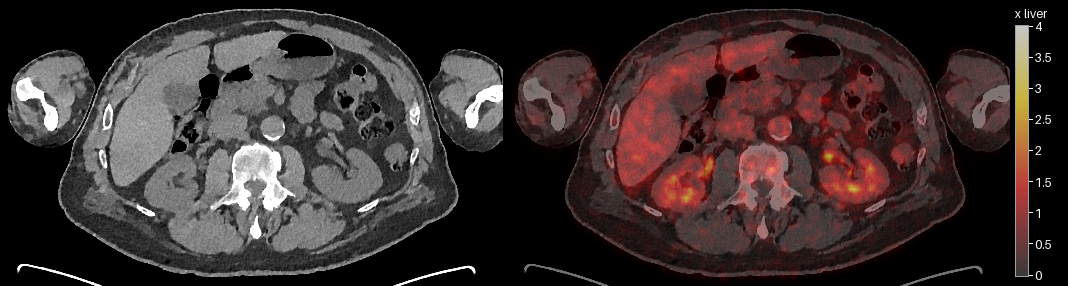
FDG PET/CT, axial slice; left: CT; right: fused PET/CT.
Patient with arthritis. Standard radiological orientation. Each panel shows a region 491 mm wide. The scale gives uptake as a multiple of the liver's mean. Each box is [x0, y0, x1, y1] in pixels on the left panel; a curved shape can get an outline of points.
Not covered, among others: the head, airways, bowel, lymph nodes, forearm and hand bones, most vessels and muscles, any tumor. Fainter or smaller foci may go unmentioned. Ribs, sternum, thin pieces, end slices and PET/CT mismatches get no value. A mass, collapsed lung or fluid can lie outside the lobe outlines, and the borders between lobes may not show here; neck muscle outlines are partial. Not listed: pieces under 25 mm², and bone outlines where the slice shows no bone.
Abdominal level.
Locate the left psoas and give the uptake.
At [283, 148, 304, 187]; mean uptake 0.2 times the liver's.
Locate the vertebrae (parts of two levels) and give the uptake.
At [211, 144, 294, 209] and [263, 196, 271, 209] and [242, 199, 248, 209] and [251, 218, 261, 237]; mean uptake 0.8 times the liver's.
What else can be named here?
Liver: [109, 46, 209, 185] and [213, 31, 285, 71]; here 0.9 times the whole liver's mean
Pancreas: [233, 78, 268, 112]; mean uptake 0.7 times the liver's
Aorta: [261, 115, 285, 137]; mean uptake 0.9 times the liver's
Inferior vena cava: [215, 115, 246, 139]; mean uptake 0.9 times the liver's
Right humerus: outline 32,74 45,100 56,109 57,125 54,129 44,125 44,110 39,100 18,97 17,81; mean uptake 0.1 times the liver's
Right ribs: [103, 104, 111, 129] and [100, 150, 107, 166] and [137, 204, 153, 215]
Right psoas: [206, 151, 227, 193]; mean uptake 0.2 times the liver's
Left deep back muscles: [265, 202, 335, 249]; mean uptake 0.2 times the liver's
Right kidney: [144, 156, 197, 208]; mean uptake 1.3 times the liver's
Stomach: [224, 32, 335, 83]; mean uptake 0.3 times the liver's
Right deep back muscles: [174, 210, 248, 250]; mean uptake 0.2 times the liver's
Left humerus: outline 495,83 502,84 502,99 485,99 478,107 477,125 468,128 465,120 468,106 475,102 476,95 482,89; mean uptake 0.1 times the liver's
Left kidney: [312, 149, 381, 202]; mean uptake 1.3 times the liver's
Left ribs: [409, 108, 419, 123] and [411, 148, 418, 161] and [359, 199, 378, 210]
Gallbladder: [161, 81, 197, 111]; mean uptake 0.5 times the liver's
Increased uptake in or close to the left kidney lies at [317, 154, 325, 161] and [341, 184, 352, 192]; brightest of these: peak uptake 3.2 times the liver's mean. Increased uptake in or close to the right kidney lies at [175, 188, 184, 201] and [197, 159, 204, 173]; highest among them: peak uptake 2.7 times the liver's mean.